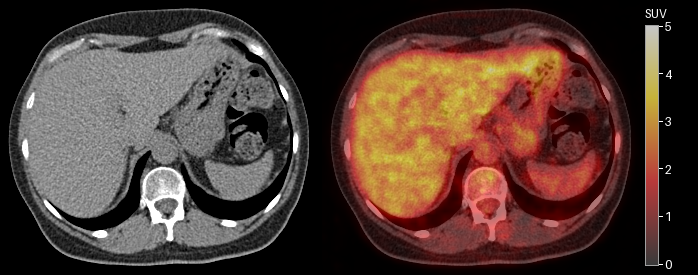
PET/CT with FDG, axial slice; CT on the left, PET fused with CT on the right.
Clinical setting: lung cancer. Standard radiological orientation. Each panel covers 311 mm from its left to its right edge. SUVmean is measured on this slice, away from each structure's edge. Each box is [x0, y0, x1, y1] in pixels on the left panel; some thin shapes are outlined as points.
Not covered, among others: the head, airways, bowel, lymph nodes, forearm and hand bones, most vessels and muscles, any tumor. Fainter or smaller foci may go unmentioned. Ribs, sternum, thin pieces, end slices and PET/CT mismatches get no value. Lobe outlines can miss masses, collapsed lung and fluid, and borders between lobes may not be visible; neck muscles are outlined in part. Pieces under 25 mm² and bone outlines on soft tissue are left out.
Level of the lung bases and upper abdomen.
On this slice:
- Liver: [30, 44, 229, 217]; SUVmean about 2.9
- Left lower lobe: outline 290,153 289,165 280,189 266,206 243,218 217,217 200,208 191,195 182,172 183,167 189,180 214,198 224,201 244,201 263,192 276,180 287,165 and [247, 53, 272, 75]; SUVmean about 0.7
- Right lower lobe: outline 147,153 138,178 138,205 126,218 106,228 88,229 62,214 90,219 115,209 128,194 137,162
- Spleen: [205, 152, 272, 198]; SUVmean about 1.7
- Stomach: [174, 53, 238, 155]; SUVmean about 1.9; in or next to it: peak SUV 4.3 in this picture
- Aorta: [151, 139, 178, 163]; SUVmean about 2.0
- Inferior vena cava: [122, 136, 135, 146]
- Portal and splenic vein: [113, 109, 118, 115]
- Left deep back muscles: [174, 215, 232, 245]; SUVmean about 0.9
- Right deep back muscles: [107, 219, 164, 249]; SUVmean about 0.9
- Vertebrae (parts of two levels): [142, 167, 184, 221] and [154, 213, 183, 238]; SUVmean about 2.3
- Right ribs: [27, 93, 33, 108] and [22, 141, 27, 158] and [45, 201, 61, 218] and [93, 230, 106, 237]
- Left ribs: [250, 45, 263, 57] and [281, 86, 287, 100] and [293, 135, 296, 152] and [265, 195, 278, 211] and [222, 219, 233, 225]